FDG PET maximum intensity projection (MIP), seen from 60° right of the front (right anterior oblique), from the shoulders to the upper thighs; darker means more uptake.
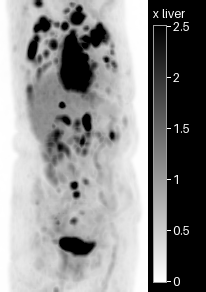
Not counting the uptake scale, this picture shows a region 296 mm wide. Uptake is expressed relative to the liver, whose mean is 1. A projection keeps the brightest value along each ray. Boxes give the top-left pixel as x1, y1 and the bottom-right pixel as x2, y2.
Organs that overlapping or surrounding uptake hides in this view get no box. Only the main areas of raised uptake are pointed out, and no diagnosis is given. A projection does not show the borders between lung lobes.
Liver x1=24 y1=71 x2=107 y2=157: projected value about 1.1 x the liver's mean. Left kidney x1=67 y1=109 x2=94 y2=157: peak over 2.5 x liver, where the scale ends. The right kidney is at x1=37 y1=119 x2=71 y2=167, peak over 2.5 x liver, where the scale ends. The urinary bladder is at x1=56 y1=234 x2=101 y2=257, peak over 2.5 x liver, where the scale ends.
An area of increased uptake lies in the right lung field, in or next to the right lower lobe, covering x1=26 y1=14 x2=51 y2=61; peak over 2.5 x liver, where the scale ends. An area of increased uptake lies in the chest, left of the midline, covering x1=56 y1=21 x2=110 y2=92; peak over 2.5 x liver, where the scale ends. A focus of increased uptake lies over the right thyroid lobe, at x1=75 y1=4 x2=83 y2=11; peak over 2.5 x liver, where the scale ends. Focal uptake over the spine, at x1=58 y1=101 x2=66 y2=107: peak over 2.5 x liver, where the scale ends. A focus of increased uptake lies over the spine, at x1=70 y1=181 x2=78 y2=190; peak over 2.5 x liver, where the scale ends. Focal uptake in the left lung field, in or next to the left upper lobe, at x1=68 y1=9 x2=86 y2=24: peak over 2.5 x liver, where the scale ends. At the edge of a vertebra, degenerative change or muscle can take up FDG; infection, inflammation or a tumor can look the same.
Further increased uptake at x1=108 y1=131 x2=115 y2=140 (peak over 2.5 x liver, where the scale ends) lies outside the named organs, though on this projection it may overlap them.